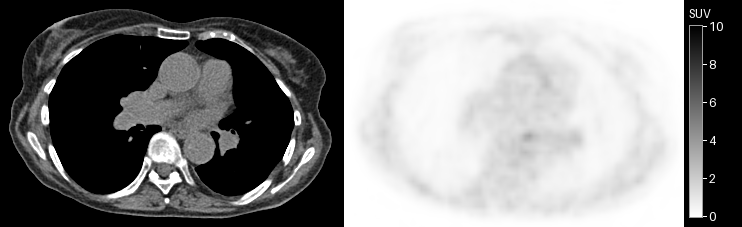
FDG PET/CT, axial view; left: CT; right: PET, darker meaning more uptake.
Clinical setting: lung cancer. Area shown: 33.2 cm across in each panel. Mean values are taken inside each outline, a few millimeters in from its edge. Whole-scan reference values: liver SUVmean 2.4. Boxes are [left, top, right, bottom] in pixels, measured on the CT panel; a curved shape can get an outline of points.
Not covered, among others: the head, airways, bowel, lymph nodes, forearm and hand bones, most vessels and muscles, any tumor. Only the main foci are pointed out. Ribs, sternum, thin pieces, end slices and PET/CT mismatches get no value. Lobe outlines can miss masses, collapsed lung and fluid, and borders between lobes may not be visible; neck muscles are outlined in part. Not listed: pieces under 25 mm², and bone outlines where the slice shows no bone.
The slice passes through the chest.
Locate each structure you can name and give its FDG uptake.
Left lower lobe, [196, 148, 260, 195], SUVmean about 0.5, well below the liver. Right lower lobe, [49, 95, 160, 193], SUVmean about 0.4, well below the liver. Right middle lobe: [75, 85, 128, 114]. Left upper lobe [196, 39, 294, 181]: SUVmean about 0.4, well below the liver. Right upper lobe [50, 35, 186, 98]: SUVmean about 0.3, well below the liver. Aorta, [158, 52, 195, 91] and [184, 132, 214, 164], SUVmean about 1.5, below the liver. The pulmonary artery is at [198, 60, 231, 99] and [135, 102, 177, 122] and [227, 139, 235, 147], SUVmean about 1.4, below the liver. The left deep back muscles are at [172, 186, 209, 208], SUVmean about 1.0. Right deep back muscles [133, 186, 161, 205]: SUVmean about 1.2. The left scapula is at [271, 148, 314, 192]. The right scapula is at [28, 132, 44, 158]. Sternum at [158, 29, 189, 39]. The vertebrae (parts of two levels) are at [151, 136, 181, 166] and [150, 171, 156, 176] and [150, 177, 181, 193]. The right ribs are at [62, 49, 81, 64] and [45, 80, 54, 93] and [42, 106, 48, 124] and [50, 146, 68, 179] and outline 145,158 149,161 149,168 137,187 129,193 112,196 135,180 142,169. The left ribs are at [229, 34, 254, 53] and [276, 80, 289, 96] and [295, 111, 300, 125] and [283, 140, 294, 165] and [181, 164, 191, 182] and [232, 182, 269, 204].